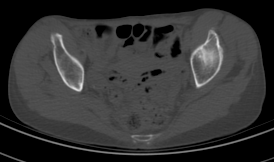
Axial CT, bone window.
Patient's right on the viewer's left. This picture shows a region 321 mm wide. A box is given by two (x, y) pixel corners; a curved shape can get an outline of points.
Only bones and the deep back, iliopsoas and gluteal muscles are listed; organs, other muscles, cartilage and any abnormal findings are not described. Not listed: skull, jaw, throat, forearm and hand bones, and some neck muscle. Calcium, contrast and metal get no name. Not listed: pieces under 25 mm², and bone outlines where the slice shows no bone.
Pelvis.
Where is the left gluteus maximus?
Outline (245, 77) (248, 78) (247, 86) (222, 114) (182, 133) (171, 130) (176, 120) (189, 107) (213, 91).
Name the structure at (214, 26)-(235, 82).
Left gluteus minimus.
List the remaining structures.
Right gluteus maximus: outline (21, 85) (86, 109) (118, 131) (122, 137) (116, 138) (85, 125) (37, 112) (25, 101) (20, 90)
Left iliopsoas: (189, 14)-(216, 45)
Right ilium: (51, 33)-(83, 91)
Right iliopsoas: outline (54, 23) (64, 26) (82, 48) (81, 60) (69, 52) (62, 37) (54, 30) (52, 26)
Coccyx or lowest sacrum: (131, 134)-(159, 143)
Right gluteus minimus: (39, 32)-(62, 85)
Right gluteus medius: (16, 33)-(48, 92)
Left gluteus medius: (228, 23)-(254, 80)
Left ilium and acetabulum: (190, 29)-(223, 87)